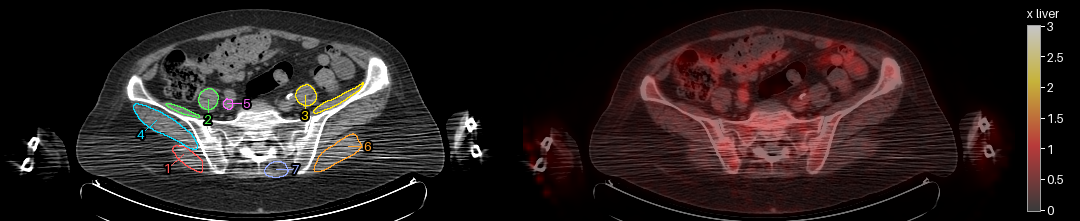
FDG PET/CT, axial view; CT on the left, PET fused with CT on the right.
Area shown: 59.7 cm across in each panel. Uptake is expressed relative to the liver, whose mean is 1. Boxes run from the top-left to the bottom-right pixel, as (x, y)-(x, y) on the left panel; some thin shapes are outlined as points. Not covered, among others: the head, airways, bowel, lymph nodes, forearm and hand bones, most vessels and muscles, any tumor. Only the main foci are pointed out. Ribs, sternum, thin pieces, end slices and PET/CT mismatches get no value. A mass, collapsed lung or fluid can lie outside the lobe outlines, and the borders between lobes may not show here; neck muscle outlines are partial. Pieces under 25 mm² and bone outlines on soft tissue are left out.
Pelvic level.
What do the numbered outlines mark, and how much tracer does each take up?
1: right gluteus maximus, mean uptake 0.3 times the liver's
2: right psoas and iliacus, mean uptake 0.4 times the liver's
3: left psoas and iliacus, mean uptake 0.3 times the liver's
4: right gluteus medius, mean uptake 0.3 times the liver's
5: right iliac vein
6: left gluteus maximus, mean uptake 0.2 times the liver's
7: left deep back muscles, mean uptake 0.3 times the liver's
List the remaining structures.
Left iliac artery: (287, 94)-(294, 102)
Right iliac artery: (224, 90)-(233, 98)
Left iliac vein: (279, 101)-(292, 111)
Right deep back muscles: (230, 161)-(254, 178); mean uptake 0.3 times the liver's
Left gluteus medius: outline (381, 89) (386, 90) (387, 98) (384, 107) (374, 118) (351, 127) (326, 144) (321, 142) (326, 126) (336, 115); mean uptake 0.3 times the liver's
Left ilium: outline (374, 57) (385, 66) (387, 83) (329, 116) (323, 124) (309, 166) (303, 173) (295, 172) (294, 159) (301, 139) (307, 134) (311, 118) (333, 109) (357, 93) (367, 81) (369, 63); mean uptake 0.6 times the liver's
Right ilium: outline (133, 76) (140, 79) (145, 92) (154, 100) (184, 116) (204, 120) (209, 135) (219, 143) (226, 160) (223, 173) (215, 173) (210, 167) (193, 130) (184, 120) (159, 106) (129, 97) (127, 88); mean uptake 0.6 times the liver's
Sacrum: (205, 110)-(310, 154) and (240, 147)-(275, 163); mean uptake 0.7 times the liver's